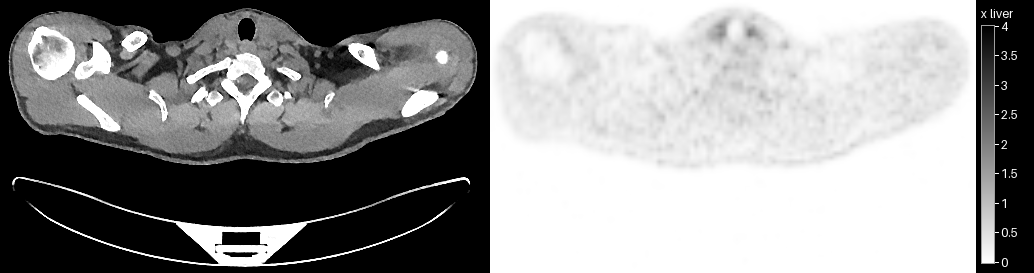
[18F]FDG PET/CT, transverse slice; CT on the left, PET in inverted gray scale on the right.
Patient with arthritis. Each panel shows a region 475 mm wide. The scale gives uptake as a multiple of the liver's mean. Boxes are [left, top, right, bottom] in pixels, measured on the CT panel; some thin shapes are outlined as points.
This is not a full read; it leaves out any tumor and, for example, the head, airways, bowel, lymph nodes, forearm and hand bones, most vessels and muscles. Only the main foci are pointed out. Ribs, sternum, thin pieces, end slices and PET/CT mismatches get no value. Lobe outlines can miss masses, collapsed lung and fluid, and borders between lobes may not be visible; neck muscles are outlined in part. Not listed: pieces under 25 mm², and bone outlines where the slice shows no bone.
Lower neck and top of the chest.
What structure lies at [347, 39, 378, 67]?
Left clavicle, mean uptake 0.2 times the liver's.
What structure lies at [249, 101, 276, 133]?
Left deep back muscles, mean uptake 0.5 times the liver's.
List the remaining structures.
Right ribs: outline 226,59 229,59 226,67 211,71 195,82 189,83 186,80 189,75 and [191, 87, 208, 102]
Left ribs: [278, 67, 299, 79] and [285, 92, 290, 97]
Right thyroid lobe: [226, 22, 237, 48]; overlapped by the focus
Vertebrae (parts of three levels): [240, 54, 259, 62] and [227, 60, 263, 79] and outline 266,82 269,83 269,87 246,110 221,85 223,83 229,88 236,89 243,103 255,88 and [224, 82, 236, 88] and [207, 91, 223, 105] and [266, 91, 282, 107]; mean uptake 0.8 times the liver's
Right clavicle: [123, 29, 148, 50]; mean uptake 0.1 times the liver's
Left scapula: [399, 91, 434, 117] and [326, 97, 331, 107]; mean uptake 0.5 times the liver's
Right scapula: [72, 37, 110, 81] and outline 81,94 88,95 95,105 104,109 122,130 109,131 101,127 100,120 78,102 77,97 and [146, 95, 165, 122]; mean uptake 0.5 times the liver's
Right humerus: [26, 25, 76, 81]; mean uptake 0.2 times the liver's
Left humerus: [427, 43, 454, 73]; mean uptake 0.4 times the liver's
Right deep back muscles: [211, 98, 238, 131]; mean uptake 0.4 times the liver's
Left thyroid lobe: [255, 22, 268, 44]; no mean, as the focus overlaps it
There is a focus of increased uptake in the left thyroid lobe (peak uptake 2.0 times the liver's mean), at [257, 27, 267, 37]. A focus of increased uptake lies at the edge of the right thyroid lobe, at [225, 23, 235, 38]; peak uptake 1.8 times the liver's mean.